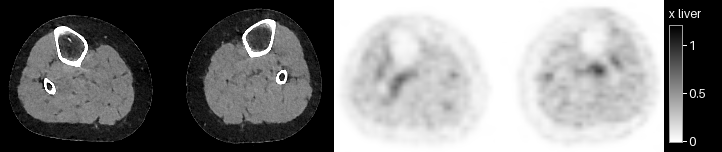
[18F]FDG PET/CT, transverse slice; CT on the left, PET in inverted gray scale on the right.
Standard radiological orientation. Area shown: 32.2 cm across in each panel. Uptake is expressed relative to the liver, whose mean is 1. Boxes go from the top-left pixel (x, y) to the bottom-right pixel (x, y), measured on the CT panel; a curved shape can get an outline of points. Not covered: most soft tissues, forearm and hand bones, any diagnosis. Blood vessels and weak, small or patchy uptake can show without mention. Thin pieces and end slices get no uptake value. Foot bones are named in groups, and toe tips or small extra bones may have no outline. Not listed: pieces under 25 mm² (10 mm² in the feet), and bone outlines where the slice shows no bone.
Lower legs.
Left fibula at (277, 68) to (287, 84). Right fibula at (43, 78) to (55, 93). Left tibia, (243, 18) to (276, 57), mean uptake 0.1 times the liver's. The right tibia is at (54, 25) to (87, 66), mean uptake 0.1 times the liver's.